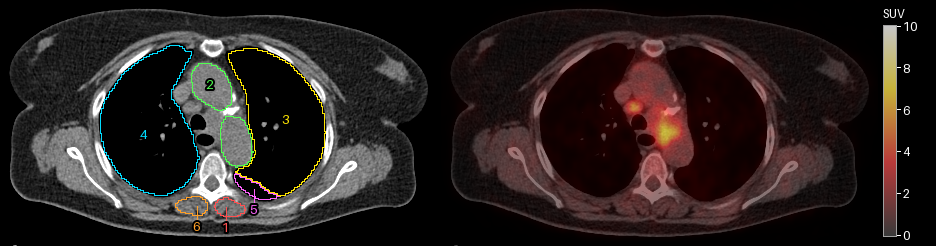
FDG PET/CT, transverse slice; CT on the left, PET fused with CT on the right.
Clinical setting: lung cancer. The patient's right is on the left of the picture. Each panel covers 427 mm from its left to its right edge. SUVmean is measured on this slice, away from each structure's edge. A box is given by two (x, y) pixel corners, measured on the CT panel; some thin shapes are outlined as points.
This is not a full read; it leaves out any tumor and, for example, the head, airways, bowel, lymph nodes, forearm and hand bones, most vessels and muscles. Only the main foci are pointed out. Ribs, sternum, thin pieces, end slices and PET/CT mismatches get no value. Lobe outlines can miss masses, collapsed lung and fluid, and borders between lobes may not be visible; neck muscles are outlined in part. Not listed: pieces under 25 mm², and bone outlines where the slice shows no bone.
The slice passes through the chest.
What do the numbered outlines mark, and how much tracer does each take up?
1: left deep back muscles, SUVmean about 0.9
2: aorta, SUVmean about 1.7 away from the focus
3: left upper lobe, SUVmean about 0.6
4: right upper lobe, SUVmean about 0.6
5: left lower lobe
6: right deep back muscles, SUVmean about 1.1
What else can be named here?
Left scapula: (302, 161)-(356, 206)
Right scapula: outline (70, 147) (74, 147) (80, 152) (89, 176) (118, 200) (119, 205) (116, 205) (109, 195) (88, 178) (81, 162) (67, 152)
Sternum: (201, 40)-(222, 55)
Vertebra: (191, 153)-(240, 201); SUVmean about 2.0
Right ribs: (118, 51)-(147, 73) and (94, 91)-(105, 116) and (95, 143)-(113, 179)
Left ribs: (265, 46)-(291, 62) and (311, 80)-(325, 102) and (323, 125)-(331, 164)
There is a focus of increased uptake at the edge of the aorta (peak SUV 7.2 in this picture), at (208, 111)-(238, 146). Focal uptake in the chest, right of the midline, next to the aorta, at (186, 99)-(200, 113): peak SUV 5.7 in this picture.